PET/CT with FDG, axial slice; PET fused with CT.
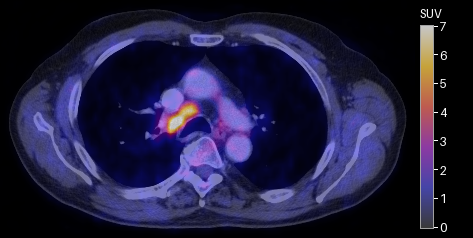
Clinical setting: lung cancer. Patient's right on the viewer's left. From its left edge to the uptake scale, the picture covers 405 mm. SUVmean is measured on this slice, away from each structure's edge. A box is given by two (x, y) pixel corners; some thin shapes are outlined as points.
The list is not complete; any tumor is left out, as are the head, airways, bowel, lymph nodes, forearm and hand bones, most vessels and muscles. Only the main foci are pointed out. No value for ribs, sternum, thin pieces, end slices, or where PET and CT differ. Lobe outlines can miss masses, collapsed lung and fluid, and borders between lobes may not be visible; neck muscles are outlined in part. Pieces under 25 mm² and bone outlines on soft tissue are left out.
Thoracic level.
Outlined structures:
- Left lower lobe: (236, 151)-(318, 188); SUVmean about 0.4
- Right lower lobe: (119, 160)-(178, 185)
- Left upper lobe: (208, 46)-(326, 156); SUVmean about 0.5
- Right upper lobe: (79, 42)-(203, 179); SUVmean about 0.5
- Aorta: (185, 69)-(216, 98) and (225, 134)-(250, 161); SUVmean about 1.7
- Pulmonary artery: (220, 99)-(246, 128)
- Left deep back muscles: (208, 186)-(241, 208); SUVmean about 0.7
- Right deep back muscles: (167, 186)-(196, 208); SUVmean about 0.9
- Left scapula: outline (366, 123) (374, 124) (375, 128) (360, 141) (352, 165) (319, 202) (317, 197) (342, 174) (352, 158) (359, 130)
- Right scapula: outline (36, 113) (39, 113) (52, 127) (54, 142) (63, 158) (84, 173) (90, 182) (68, 167) (58, 156) (51, 137) (36, 126) (34, 122)
- Sternum: (190, 34)-(223, 45)
- Vertebrae (parts of three levels): (185, 137)-(221, 167) and (188, 172)-(198, 178) and (210, 174)-(218, 178) and (185, 176)-(221, 196) and (168, 186)-(178, 195) and (199, 199)-(204, 205); SUVmean about 1.9
- Right ribs: (94, 40)-(132, 65) and (70, 82)-(81, 125) and (76, 142)-(99, 179) and outline (181, 159) (186, 164) (186, 171) (163, 196) (125, 196) (125, 191) (147, 188) (168, 179) (180, 168)
- Left ribs: outline (257, 35) (276, 40) (303, 59) (323, 85) (329, 105) (300, 62) (281, 48) (257, 38) and (313, 143)-(333, 178) and (260, 189)-(292, 202)
A focus of increased uptake lies in the chest, right of the midline, next to the right upper lobe, at (167, 103)-(197, 134); peak over SUV 7, where the scale ends.